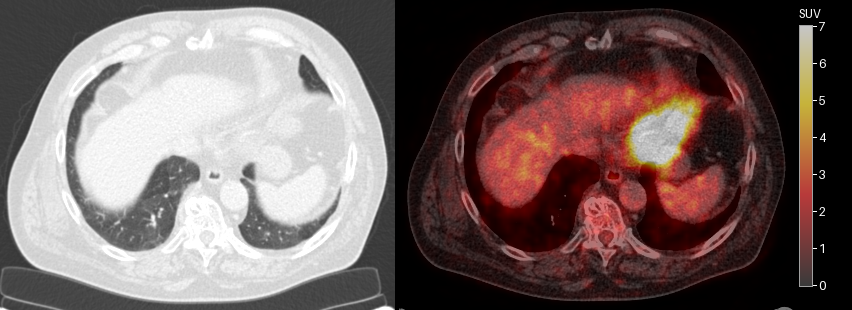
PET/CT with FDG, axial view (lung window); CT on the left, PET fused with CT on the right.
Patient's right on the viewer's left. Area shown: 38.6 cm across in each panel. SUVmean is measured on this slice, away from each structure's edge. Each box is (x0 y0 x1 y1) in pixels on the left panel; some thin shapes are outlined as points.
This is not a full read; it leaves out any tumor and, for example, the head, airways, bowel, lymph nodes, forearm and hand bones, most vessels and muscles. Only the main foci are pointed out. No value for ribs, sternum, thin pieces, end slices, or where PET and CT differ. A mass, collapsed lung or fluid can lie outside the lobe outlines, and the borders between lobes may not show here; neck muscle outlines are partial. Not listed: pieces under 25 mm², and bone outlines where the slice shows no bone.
Level of the lung bases and upper abdomen.
[{"structure": "liver", "location": "(80 76 235 202)", "uptake": "SUVmean about 2.5"}, {"structure": "left lower lobe", "location": "outline 248,163 255,165 259,201 274,219 290,223 315,219 328,209 340,191 335,210 320,229 295,246 287,249 251,246 239,230 248,210 247,188 240,181", "uptake": "SUVmean about 0.8, well below the liver"}, {"structure": "right lower lobe", "location": "outline 90,103 82,116 75,161 84,189 97,202 111,208 132,202 156,163 164,157 184,157 198,166 198,179 191,182 179,197 169,236 152,249 125,250 110,244 85,221 71,193 65,159 68,120 73,106", "uptake": "SUVmean about 0.8, well below the liver"}, {"structure": "right middle lobe", "location": "outline 119,62 123,63 123,67 99,85 93,102 74,105 83,88 102,69"}, {"structure": "left upper lobe", "location": "(299 56 330 95)"}, {"structure": "spleen", "location": "(259 165 326 218)", "uptake": "SUVmean about 2.3, similar to the liver"}, {"structure": "stomach", "location": "(259 146 290 176) and (279 117 296 133)", "uptake": "SUVmean about 3.2, above the liver"}, {"structure": "myocardium", "location": "(237 130 263 152)", "uptake": "peak over SUV 7, where the scale ends"}, {"structure": "right ventricle", "location": "(225 82 273 112)"}, {"structure": "aorta", "location": "(220 180 247 210)", "uptake": "SUVmean about 1.6, below the liver"}, {"structure": "inferior vena cava", "location": "(167 136 198 155)", "uptake": "SUVmean about 2.1, below the liver"}, {"structure": "left deep back muscles", "location": "(211 253 263 275)", "uptake": "SUVmean about 0.6"}, {"structure": "right deep back muscles", "location": "(140 253 199 276)", "uptake": "SUVmean about 0.8"}, {"structure": "vertebrae (parts of two levels)", "location": "(184 197 230 250) and (197 248 216 264)", "uptake": "SUVmean about 2.0"}, {"structure": "right ribs", "location": "(70 66 95 95) and (56 131 64 162) and (63 193 79 224) and (161 230 185 252) and (102 247 135 259)"}, {"structure": "left ribs", "location": "(328 79 344 107) and (345 145 355 181) and outline 336,220 332,232 318,246 303,255 291,258 301,252 308,240 326,230 and outline 228,229 241,243 255,250 259,255 252,257 238,251 227,239"}]